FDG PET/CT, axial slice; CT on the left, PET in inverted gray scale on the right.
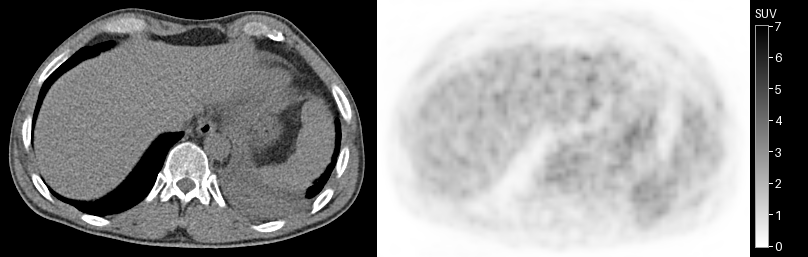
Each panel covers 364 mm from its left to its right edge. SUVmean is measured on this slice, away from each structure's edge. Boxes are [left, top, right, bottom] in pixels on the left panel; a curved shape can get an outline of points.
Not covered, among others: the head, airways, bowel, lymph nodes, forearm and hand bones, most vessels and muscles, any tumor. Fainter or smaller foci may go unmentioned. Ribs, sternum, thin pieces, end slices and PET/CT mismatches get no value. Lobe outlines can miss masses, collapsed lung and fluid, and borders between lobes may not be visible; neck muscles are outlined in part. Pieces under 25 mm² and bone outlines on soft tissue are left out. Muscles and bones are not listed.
Lower chest and upper abdomen.
Liver [34, 40, 252, 199]: SUVmean 1.7. The left lower lobe is at outline 336,119 340,123 340,144 334,167 323,187 312,196 307,196 308,189 318,183 328,160 332,159 336,141. The right lower lobe is at outline 168,133 183,135 167,149 154,184 146,195 127,209 94,215 54,195 76,202 93,202 107,196 133,172 151,143 and outline 94,46 100,49 97,55 82,59 50,83 34,116 45,80 78,51, SUVmean 0.4, well below the liver. Right middle lobe at [96, 42, 112, 50]. The spleen is at [261, 100, 334, 185], SUVmean 1.9, similar to the liver. Stomach at [258, 120, 278, 141]. Aorta, [204, 133, 230, 159], SUVmean 1.7, similar to the liver. Inferior vena cava [161, 111, 190, 132]: SUVmean 1.5, similar to the liver.